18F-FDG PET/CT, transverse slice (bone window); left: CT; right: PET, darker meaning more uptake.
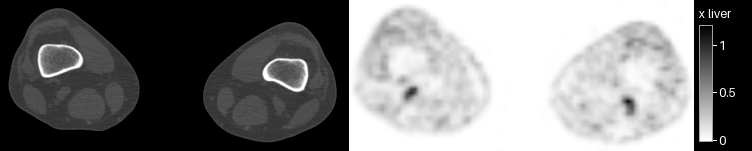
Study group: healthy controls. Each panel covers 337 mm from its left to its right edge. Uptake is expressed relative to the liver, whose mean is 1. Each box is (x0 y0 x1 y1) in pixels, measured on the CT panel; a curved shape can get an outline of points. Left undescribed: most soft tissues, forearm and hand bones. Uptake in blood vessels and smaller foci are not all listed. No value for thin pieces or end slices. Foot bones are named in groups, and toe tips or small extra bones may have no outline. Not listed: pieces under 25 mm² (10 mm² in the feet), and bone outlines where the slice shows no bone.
Thigh level.
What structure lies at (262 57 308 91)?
Left femur, mean uptake 0.1 times the liver's.
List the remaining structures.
Right femur: (37 43 83 77); mean uptake 0.1 times the liver's